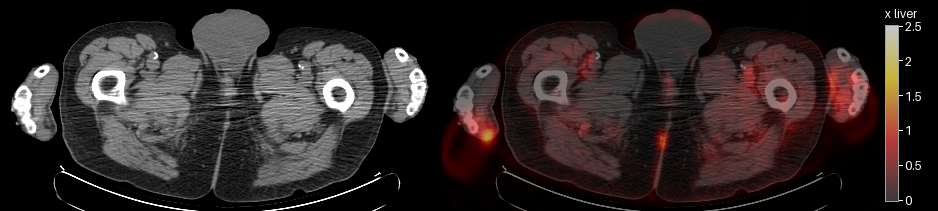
18F-FDG PET/CT, axial slice; left: CT; right: fused PET/CT.
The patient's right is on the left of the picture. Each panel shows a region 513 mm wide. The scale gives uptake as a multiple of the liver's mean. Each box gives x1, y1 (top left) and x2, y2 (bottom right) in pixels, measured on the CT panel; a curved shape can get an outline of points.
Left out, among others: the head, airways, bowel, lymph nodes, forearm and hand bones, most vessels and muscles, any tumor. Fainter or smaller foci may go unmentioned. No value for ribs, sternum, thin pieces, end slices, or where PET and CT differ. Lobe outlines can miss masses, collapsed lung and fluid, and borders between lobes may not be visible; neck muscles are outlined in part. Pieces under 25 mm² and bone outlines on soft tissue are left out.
Level of the upper thighs, below the pelvic bones.
On this slice:
Left gluteus maximus: x1=259 y1=127 x2=337 y2=183; about 0.2 x liver
Right gluteus maximus: x1=98 y1=115 x2=174 y2=176; about 0.2 x liver
Left femur: x1=323 y1=78 x2=353 y2=111; about 0.2 x liver
Right femur: x1=92 y1=70 x2=126 y2=104; about 0.1 x liver